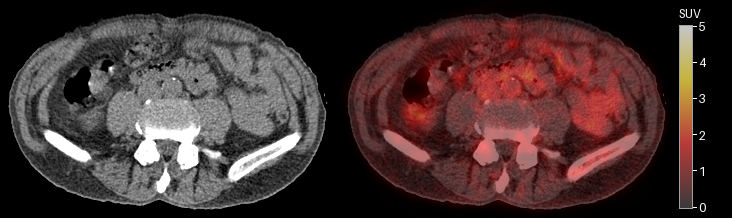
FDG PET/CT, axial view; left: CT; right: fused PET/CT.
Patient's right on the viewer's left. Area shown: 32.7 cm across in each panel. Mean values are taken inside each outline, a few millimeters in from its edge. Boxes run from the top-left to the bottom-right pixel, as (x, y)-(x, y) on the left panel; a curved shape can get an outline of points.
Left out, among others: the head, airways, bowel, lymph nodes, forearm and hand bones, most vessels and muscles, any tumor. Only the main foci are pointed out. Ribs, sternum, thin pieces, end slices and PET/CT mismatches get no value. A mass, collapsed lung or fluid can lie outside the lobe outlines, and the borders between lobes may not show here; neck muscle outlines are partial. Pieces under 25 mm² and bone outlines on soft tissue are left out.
Level of the iliac crests.
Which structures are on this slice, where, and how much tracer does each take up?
The aorta is at (162, 77)-(181, 96), SUVmean 1.5. The inferior vena cava is at (139, 82)-(159, 96), SUVmean 1.7. Left deep back muscles, (171, 170)-(222, 203), SUVmean 0.7. Right deep back muscles, (96, 161)-(155, 198), SUVmean 0.6. Left psoas (199, 97)-(229, 140): SUVmean 0.7. Right psoas, (107, 91)-(139, 133), SUVmean 0.7. The left ilium is at outline (295, 131) (299, 138) (294, 146) (259, 163) (237, 180) (228, 179) (228, 172) (235, 162), SUVmean 1.3. Right ilium, (43, 129)-(90, 161), SUVmean 1.0. The vertebrae (parts of two levels) are at (134, 125)-(199, 166) and (202, 148)-(219, 158) and (142, 150)-(158, 164) and (178, 153)-(189, 167) and (157, 171)-(169, 191), SUVmean 1.2.